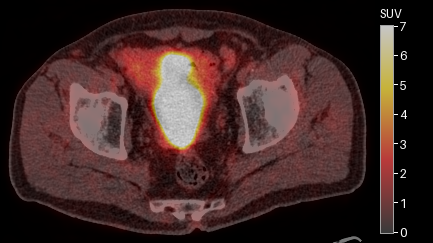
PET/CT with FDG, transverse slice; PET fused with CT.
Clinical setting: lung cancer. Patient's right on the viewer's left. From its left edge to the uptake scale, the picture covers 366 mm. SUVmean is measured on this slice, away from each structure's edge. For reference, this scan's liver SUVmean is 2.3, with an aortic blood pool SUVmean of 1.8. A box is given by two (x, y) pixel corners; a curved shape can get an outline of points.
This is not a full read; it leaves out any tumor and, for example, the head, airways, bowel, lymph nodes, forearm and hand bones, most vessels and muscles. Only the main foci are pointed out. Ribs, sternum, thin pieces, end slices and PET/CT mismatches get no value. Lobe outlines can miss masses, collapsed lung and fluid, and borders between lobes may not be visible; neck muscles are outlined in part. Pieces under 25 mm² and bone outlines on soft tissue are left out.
Pelvic level.
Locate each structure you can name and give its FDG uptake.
Urinary bladder, (158, 54)-(199, 128), peak above SUV 7, the top of the scale. Left external iliac or femoral artery at (248, 61)-(256, 69). Right external iliac or femoral artery: (103, 69)-(113, 77). Left external iliac or femoral vein at (237, 67)-(248, 82). Right external iliac or femoral vein: (112, 73)-(123, 85). The left gluteus maximus is at outline (344, 137) (348, 141) (347, 162) (339, 176) (280, 186) (247, 205) (239, 208) (231, 205) (234, 190) (244, 181) (274, 164), SUVmean 0.7. Right gluteus maximus, (26, 155)-(150, 216), SUVmean 0.6. The left gluteus medius is at (303, 73)-(348, 146), SUVmean 0.9. Right gluteus medius, (21, 97)-(66, 166), SUVmean 0.8. Left gluteus minimus, outline (314, 73) (319, 73) (322, 81) (322, 103) (307, 131) (294, 142) (286, 143) (303, 109), SUVmean 0.8. The right gluteus minimus is at outline (47, 95) (54, 98) (69, 129) (86, 151) (70, 146) (47, 125), SUVmean 0.9. The left iliopsoas is at (252, 49)-(302, 77), SUVmean 0.7. Right iliopsoas (57, 63)-(113, 91): SUVmean 0.8. Left ilium and acetabulum (237, 75)-(299, 152): SUVmean 0.5. Right ilium and acetabulum, (70, 83)-(126, 159), SUVmean 0.5. Sacrum, (149, 200)-(223, 220), SUVmean 0.7.
On PET there is increased uptake at (152, 52)-(205, 148), in or next to the urinary bladder (peak above SUV 7, the top of the scale).